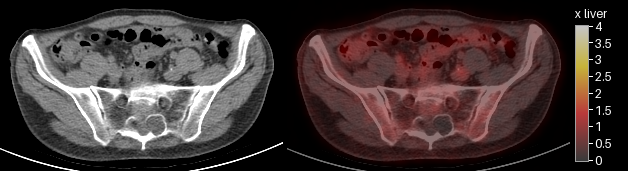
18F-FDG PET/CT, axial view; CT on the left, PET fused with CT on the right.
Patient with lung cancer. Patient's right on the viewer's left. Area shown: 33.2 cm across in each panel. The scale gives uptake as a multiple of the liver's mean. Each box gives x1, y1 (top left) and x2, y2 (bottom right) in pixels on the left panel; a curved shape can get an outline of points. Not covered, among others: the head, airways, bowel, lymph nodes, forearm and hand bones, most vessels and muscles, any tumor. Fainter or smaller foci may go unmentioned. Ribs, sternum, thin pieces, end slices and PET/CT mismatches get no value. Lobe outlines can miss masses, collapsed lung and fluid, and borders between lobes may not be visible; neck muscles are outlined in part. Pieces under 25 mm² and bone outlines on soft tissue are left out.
The slice passes through the pelvis.
Outlined structures:
- Left iliac artery: x1=170 y1=52 x2=175 y2=58
- Right iliac artery: x1=108 y1=56 x2=114 y2=64
- Left iliac vein: x1=165 y1=68 x2=180 y2=80
- Right iliac vein: x1=108 y1=65 x2=118 y2=77
- Left deep back muscles: x1=152 y1=138 x2=175 y2=147
- Right deep back muscles: x1=114 y1=137 x2=138 y2=148
- Left gluteus maximus: x1=203 y1=122 x2=228 y2=138
- Right gluteus maximus: outline 53,121 85,135 92,141 92,144 89,146 80,144 57,132 50,126
- Left gluteus medius: outline 256,51 261,53 263,59 260,78 242,102 223,119 212,124 206,123 207,113 213,103 226,88 250,69; mean uptake 0.3 times the liver's
- Right gluteus medius: outline 20,69 69,102 82,116 85,127 75,128 44,108 23,88 19,78; mean uptake 0.3 times the liver's
- Right gluteus minimus: outline 25,54 29,56 33,67 38,74 52,87 33,77 29,71
- Left iliopsoas: x1=174 y1=39 x2=238 y2=84; mean uptake 0.3 times the liver's
- Right iliopsoas: x1=45 y1=54 x2=108 y2=87; mean uptake 0.3 times the liver's
- Left ilium: outline 244,25 250,26 254,33 246,47 243,67 214,95 201,120 197,136 189,141 185,140 182,137 183,125 198,94 198,87 219,82 238,63; mean uptake 0.6 times the liver's
- Right ilium: outline 28,36 33,37 45,67 61,83 75,88 92,87 91,93 105,125 108,140 106,144 95,139 91,126 73,98 40,75 32,56 22,44; mean uptake 0.6 times the liver's
- Sacrum: x1=93 y1=85 x2=197 y2=148; mean uptake 0.5 times the liver's